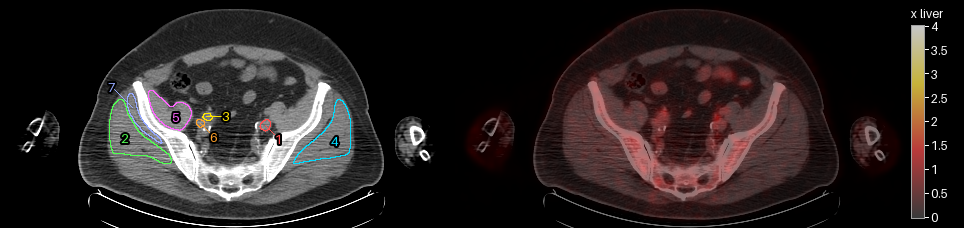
[18F]FDG PET/CT, axial view; CT on the left, PET fused with CT on the right.
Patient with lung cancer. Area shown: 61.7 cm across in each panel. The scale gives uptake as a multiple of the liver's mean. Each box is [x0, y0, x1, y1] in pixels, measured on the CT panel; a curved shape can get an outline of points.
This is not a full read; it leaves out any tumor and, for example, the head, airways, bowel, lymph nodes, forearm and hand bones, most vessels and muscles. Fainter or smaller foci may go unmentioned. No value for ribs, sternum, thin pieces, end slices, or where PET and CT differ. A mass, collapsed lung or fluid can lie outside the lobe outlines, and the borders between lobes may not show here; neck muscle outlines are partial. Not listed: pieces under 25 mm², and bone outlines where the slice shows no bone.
Pelvis.
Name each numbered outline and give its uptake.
1: left iliac vein
2: right gluteus medius, mean uptake 0.4 times the liver's
3: right iliac artery
4: left gluteus medius, mean uptake 0.3 times the liver's
5: right iliopsoas, mean uptake 0.4 times the liver's
6: right iliac vein
7: right gluteus minimus, mean uptake 0.4 times the liver's
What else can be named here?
Right deep back muscles: [209, 193, 217, 196]
Left gluteus maximus: [263, 155, 348, 201]; mean uptake 0.2 times the liver's
Right gluteus maximus: [113, 154, 199, 200]; mean uptake 0.3 times the liver's
Left gluteus minimus: outline 327,93 332,95 333,100 331,114 326,124 314,137 303,141 303,138 318,123; mean uptake 0.3 times the liver's
Left iliopsoas: [266, 85, 317, 131]; mean uptake 0.3 times the liver's
Left ilium: outline 321,82 328,85 329,89 324,95 319,120 298,140 275,176 267,180 266,162 274,137 297,129 310,117; mean uptake 0.8 times the liver's
Right ilium: outline 136,81 140,82 155,119 186,137 195,162 192,177 188,178 184,174 176,164 164,139 143,120 133,87; mean uptake 0.8 times the liver's
Sacrum: outline 190,142 201,162 208,167 215,168 220,166 234,168 240,165 256,164 261,159 265,147 271,142 265,160 265,180 257,189 231,196 228,200 214,191 204,189 195,180 196,158; mean uptake 0.8 times the liver's